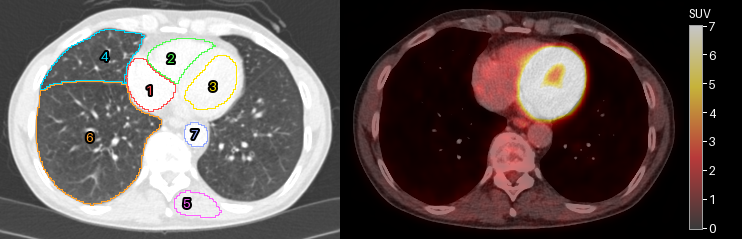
PET/CT with FDG, axial view (lung window); CT on the left, PET fused with CT on the right.
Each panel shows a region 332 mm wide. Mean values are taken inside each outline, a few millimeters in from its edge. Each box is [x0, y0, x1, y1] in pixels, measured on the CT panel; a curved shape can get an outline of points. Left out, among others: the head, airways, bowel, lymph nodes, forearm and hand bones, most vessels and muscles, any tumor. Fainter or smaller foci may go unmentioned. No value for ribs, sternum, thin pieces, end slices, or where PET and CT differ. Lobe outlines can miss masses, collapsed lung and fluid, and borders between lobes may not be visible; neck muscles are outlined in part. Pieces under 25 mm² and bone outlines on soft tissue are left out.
Thoracic level.
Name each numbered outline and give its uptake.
1: right atrium, SUVmean about 1.8
2: right ventricle, SUVmean about 3.0
3: left ventricle, over SUV 7, where the scale ends
4: right middle lobe, SUVmean about 0.4
5: left deep back muscles, SUVmean about 0.8
6: right lower lobe, SUVmean about 0.4
7: aorta, SUVmean about 1.4
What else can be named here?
Left lower lobe: [197, 62, 303, 201]; SUVmean about 0.4
Left upper lobe: outline 228,35 250,39 278,56 283,63 274,64 245,86 247,70 244,61 236,47 220,37; SUVmean about 0.3
Myocardium: outline 213,47 226,47 241,58 246,69 246,84 233,108 216,117 204,117 194,109 215,109 224,104 236,89 236,62 226,54 214,55 187,85 183,97 177,84 185,70; over SUV 7, where the scale ends
Left atrium: [184, 99, 192, 108]
Right deep back muscles: [119, 190, 163, 218]; SUVmean about 0.8
Vertebrae (parts of three levels): [149, 134, 164, 148] and [157, 154, 190, 171] and [151, 172, 164, 182] and [174, 175, 188, 182] and [151, 181, 188, 200] and [166, 209, 170, 216]
Right ribs: [65, 30, 89, 46] and [34, 65, 46, 88] and [28, 112, 35, 137] and [34, 159, 49, 186] and [137, 166, 149, 184] and [80, 206, 109, 212]
Left ribs: [256, 35, 284, 55] and [299, 82, 310, 106] and [305, 127, 310, 149] and [282, 165, 300, 194] and [189, 167, 196, 178] and [224, 204, 252, 212]